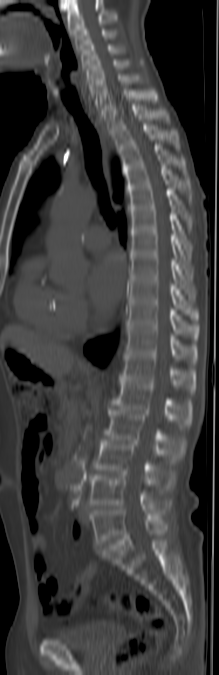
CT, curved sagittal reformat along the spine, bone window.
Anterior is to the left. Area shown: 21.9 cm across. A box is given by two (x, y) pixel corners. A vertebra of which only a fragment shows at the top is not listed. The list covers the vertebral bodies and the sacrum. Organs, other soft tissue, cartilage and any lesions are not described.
Vertebral levels from the top down:
- C2: (67, 0)-(84, 34) (cut by the top edge)
- C3: (75, 33)-(90, 49)
- C4: (81, 50)-(95, 64)
- C5: (87, 65)-(103, 79)
- C6: (90, 80)-(106, 94)
- C7: (96, 95)-(113, 109)
- T1: (105, 110)-(122, 130)
- T2: (114, 130)-(131, 146)
- T3: (121, 149)-(141, 169)
- T4: (126, 170)-(148, 189)
- T5: (130, 185)-(154, 209)
- T6: (131, 210)-(156, 229)
- T7: (131, 230)-(157, 254)
- T8: (130, 260)-(157, 279)
- T9: (126, 283)-(157, 299)
- T10: (128, 305)-(157, 324)
- T11: (127, 330)-(156, 354)
- T12: (123, 360)-(155, 379)
- L1: (118, 384)-(152, 409)
- L2: (109, 410)-(143, 439)
- L3: (95, 443)-(133, 469)
- L4: (90, 475)-(124, 504)
- L5: (93, 510)-(125, 541)
- Sacrum and coccyx: (102, 535)-(190, 659)